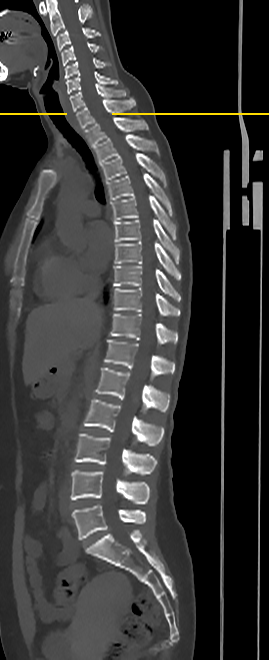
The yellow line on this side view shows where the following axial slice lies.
The line crosses the T1 vertebral body.
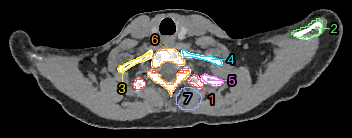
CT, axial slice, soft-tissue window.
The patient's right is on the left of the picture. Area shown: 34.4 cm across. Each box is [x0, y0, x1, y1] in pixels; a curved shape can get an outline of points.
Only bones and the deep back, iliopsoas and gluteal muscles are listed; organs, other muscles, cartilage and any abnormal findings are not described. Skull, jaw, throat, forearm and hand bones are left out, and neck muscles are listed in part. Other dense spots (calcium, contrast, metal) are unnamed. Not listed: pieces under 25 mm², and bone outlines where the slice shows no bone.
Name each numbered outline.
1: T2 vertebra
2: left clavicle
3: right 1st rib
4: left 1st rib
5: left 2nd rib
6: T1 vertebra
7: left deep back muscles
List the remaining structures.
Right clavicle: [28, 50, 44, 59]
Right deep back muscles: [138, 85, 165, 109]